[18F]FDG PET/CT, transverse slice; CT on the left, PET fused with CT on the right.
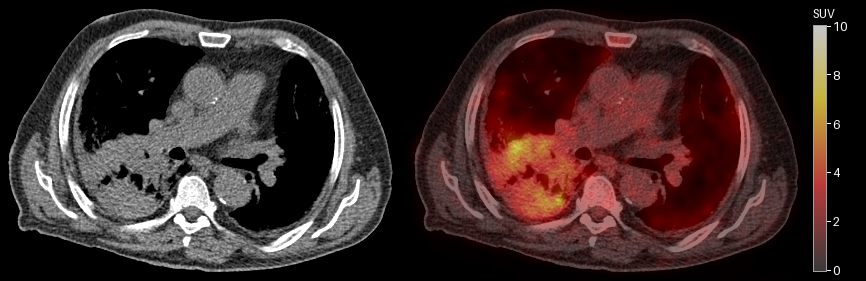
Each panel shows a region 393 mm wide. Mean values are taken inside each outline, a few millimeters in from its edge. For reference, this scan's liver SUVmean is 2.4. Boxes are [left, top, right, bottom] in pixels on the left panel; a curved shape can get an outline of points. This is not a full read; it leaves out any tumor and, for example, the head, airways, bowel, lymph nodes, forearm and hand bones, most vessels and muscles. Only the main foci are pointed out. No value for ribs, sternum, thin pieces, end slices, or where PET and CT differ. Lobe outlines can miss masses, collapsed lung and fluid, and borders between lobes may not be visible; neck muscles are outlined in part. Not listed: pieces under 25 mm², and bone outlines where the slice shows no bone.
Chest.
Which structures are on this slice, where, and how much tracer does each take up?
Structures:
Right middle lobe: [76, 122, 101, 151]
Left upper lobe: [275, 57, 334, 206]; SUVmean about 1.5, below the liver
Right upper lobe: [79, 39, 198, 140]; SUVmean about 1.3, below the liver
Aorta: [184, 66, 221, 104] and [213, 168, 250, 207]; SUVmean about 1.9, below the liver
Pulmonary artery: [158, 74, 258, 145]; SUVmean about 1.9, below the liver
Left deep back muscles: [193, 230, 232, 255]; SUVmean about 0.9
Right deep back muscles: [144, 225, 181, 246]; SUVmean about 1.2
Left scapula: outline 357,181 359,185 356,200 343,208 330,227 313,237 312,235 316,231 325,227 332,220 343,199 353,192
Right scapula: outline 36,163 41,172 50,178 55,198 75,217 64,212 50,193 40,184 35,169
Sternum: [199, 32, 230, 47]
Vertebrae (parts of two levels): [176, 176, 210, 212] and [175, 217, 209, 232] and [184, 236, 189, 244]; SUVmean about 2.5
Right ribs: [108, 31, 146, 49] and [59, 85, 75, 150] and outline 70,182 92,203 90,205 92,209 90,210 95,218 82,209 71,190 and outline 172,200 176,206 176,211 163,222 142,230 136,230 135,227 131,226 164,216 170,209
Left ribs: [282, 40, 306, 56] and [332, 100, 343, 181] and [208, 207, 232, 235] and outline 308,222 311,222 309,226 287,246 267,252 261,249 269,247 271,242
An area of increased uptake lies in the chest, right of the midline, next to the right upper lobe, covering [83, 122, 186, 218]; peak SUV 7.7 in this picture.